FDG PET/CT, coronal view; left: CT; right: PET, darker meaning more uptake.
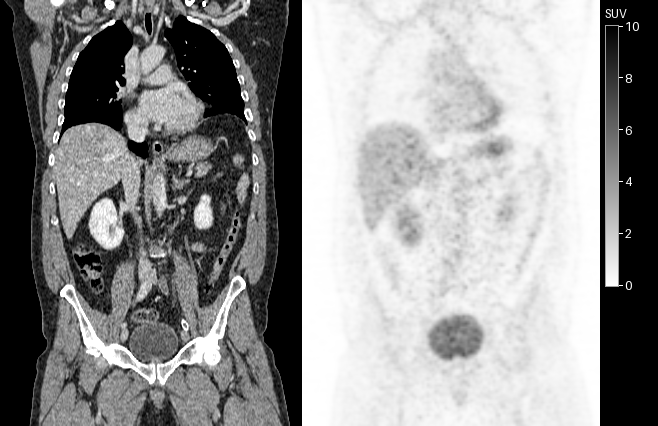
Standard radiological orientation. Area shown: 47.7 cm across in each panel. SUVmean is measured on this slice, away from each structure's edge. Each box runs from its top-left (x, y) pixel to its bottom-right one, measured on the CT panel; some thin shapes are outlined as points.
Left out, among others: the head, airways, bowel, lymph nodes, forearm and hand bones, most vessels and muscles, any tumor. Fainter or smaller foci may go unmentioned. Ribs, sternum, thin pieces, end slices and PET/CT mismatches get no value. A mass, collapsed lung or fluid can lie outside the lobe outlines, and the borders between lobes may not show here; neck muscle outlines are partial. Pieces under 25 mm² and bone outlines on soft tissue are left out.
The plane lies in the middle of the trunk.
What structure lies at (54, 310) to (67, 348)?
Right gluteus medius, SUVmean 0.8.
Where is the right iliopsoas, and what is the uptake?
At (79, 263) to (132, 342) and (80, 368) to (97, 393); SUVmean 0.8.
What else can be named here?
Portal and splenic vein: (186, 169) to (191, 175)
Left common iliac vein: (149, 272) to (157, 284)
Inferior vena cava: (121, 154) to (139, 211) and (125, 120) to (147, 142) and (138, 257) to (150, 269); SUVmean 2.0
Urinary bladder: (129, 325) to (177, 359); peak SUV 6.5 in this picture
Right ribs: (100, 21) to (114, 27) and (84, 36) to (90, 42) and (72, 53) to (78, 59) and (65, 68) to (71, 74) and (62, 84) to (67, 91) and (58, 99) to (64, 108) and (58, 114) to (63, 125) and (53, 131) to (58, 142) and (49, 154) to (52, 164) and (49, 182) to (53, 192)
Left kidney: (194, 193) to (212, 228); SUVmean 2.5
Liver: (53, 124) to (127, 237); SUVmean 2.6
Stomach: (167, 137) to (212, 162); SUVmean 3.1; in or next to it: peak SUV 5.4 in this picture
Left iliac artery: (159, 274) to (168, 294) and (181, 319) to (187, 329); SUVmean 1.4
Right external iliac vein: (120, 328) to (128, 341)
Left femur: (203, 345) to (219, 365)
Right clavicle: (105, 0) to (113, 8)
Left ventricle: (166, 99) to (191, 125); SUVmean 2.3
Right external iliac artery: (121, 321) to (126, 327)
Right atrium: (126, 109) to (146, 128); SUVmean 1.7
Left lower lobe: (227, 111) to (245, 123)
Pancreas: (194, 163) to (210, 177); SUVmean 1.8
Left upper lobe: (164, 17) to (242, 117); SUVmean 0.5
Right thyroid lobe: (138, 4) to (143, 12)
Pulmonary artery: (142, 64) to (171, 83); SUVmean 2.0
Right common iliac vein: (139, 272) to (146, 280)
Right humerus: (51, 0) to (63, 5)
Left ribs: (187, 17) to (200, 23) and (211, 30) to (218, 35) and (225, 45) to (231, 52) and (233, 60) to (238, 67) and (237, 75) to (243, 83) and (241, 92) to (247, 100) and (244, 109) to (251, 121) and (248, 129) to (254, 140) and (253, 154) to (256, 164) and (253, 182) to (257, 192)
Aorta: (152, 171) to (166, 213) and (140, 47) to (164, 74); SUVmean 1.9
Right middle lobe: (64, 86) to (121, 115); SUVmean 0.5
Right kidney: (88, 197) to (123, 249); SUVmean 2.8
Left ilium, acetabulum and pubic bone: outline (237, 274) (244, 281) (244, 286) (232, 298) (228, 306) (222, 337) (214, 344) (211, 342) (205, 347) (201, 353) (200, 361) (195, 361) (194, 363) (183, 363) (182, 361) (179, 365) (176, 365) (164, 381) (164, 384) (161, 384) (157, 372) (158, 364) (171, 360) (186, 343) (197, 336) (204, 338) (208, 335) (220, 308) (227, 299) (231, 280); SUVmean 1.2
Left gluteus minimus: (227, 302) to (241, 346); SUVmean 0.9
Right lower lobe: (61, 113) to (121, 134) and (128, 141) to (146, 157); SUVmean 0.5
Myocardium: outline (182, 94) (190, 94) (198, 99) (202, 105) (202, 112) (193, 127) (182, 132) (169, 132) (165, 128) (166, 124) (168, 126) (177, 126) (184, 122) (191, 113) (191, 105) (180, 98); SUVmean 3.1
Right iliac artery: (136, 281) to (150, 301); SUVmean 1.9
Left atrium: (139, 88) to (177, 123); SUVmean 2.0
Right femur: (96, 358) to (100, 363)
Left adrenal gland: (173, 175) to (189, 189)
Right upper lobe: (68, 21) to (132, 89); SUVmean 0.5
Left thyroid lobe: (153, 4) to (158, 14)
Vertebra: (152, 253) to (163, 256)
Left iliopsoas: (175, 253) to (228, 335) and (215, 358) to (231, 389); SUVmean 0.8
Left external iliac vein: (180, 328) to (189, 341)
Left gluteus medius: (238, 291) to (254, 339); SUVmean 0.9
Left clavicle: (185, 0) to (193, 5)
Right ilium, acetabulum and pubic bone: outline (65, 283) (71, 283) (81, 309) (95, 335) (104, 345) (118, 343) (125, 347) (138, 362) (153, 364) (154, 380) (151, 384) (144, 376) (130, 367) (121, 367) (116, 363) (109, 363) (101, 352) (97, 356) (86, 352) (87, 347) (82, 337) (81, 325) (76, 310) (67, 298) (60, 294); SUVmean 1.3
Right gluteus minimus: (65, 302) to (79, 346); SUVmean 0.8
Increased uptake in or close to the urinary bladder lies at (127, 315) to (179, 359); peak SUV 6.5 in this picture. Increased uptake in or close to the right kidney lies at (100, 218) to (103, 224), (104, 235) to (108, 239) and (109, 229) to (113, 232); brightest of these: peak SUV 4.6 in this picture.